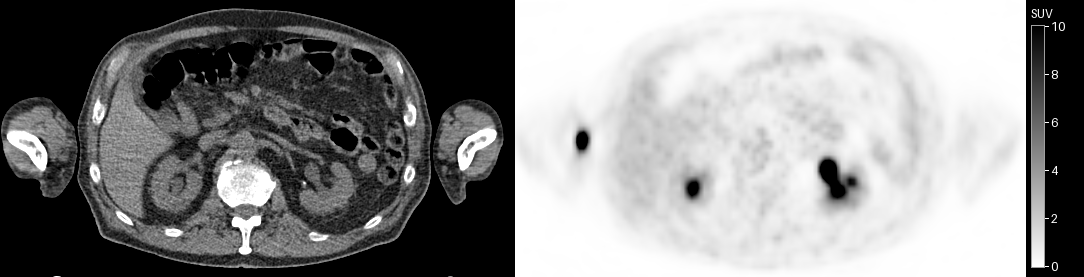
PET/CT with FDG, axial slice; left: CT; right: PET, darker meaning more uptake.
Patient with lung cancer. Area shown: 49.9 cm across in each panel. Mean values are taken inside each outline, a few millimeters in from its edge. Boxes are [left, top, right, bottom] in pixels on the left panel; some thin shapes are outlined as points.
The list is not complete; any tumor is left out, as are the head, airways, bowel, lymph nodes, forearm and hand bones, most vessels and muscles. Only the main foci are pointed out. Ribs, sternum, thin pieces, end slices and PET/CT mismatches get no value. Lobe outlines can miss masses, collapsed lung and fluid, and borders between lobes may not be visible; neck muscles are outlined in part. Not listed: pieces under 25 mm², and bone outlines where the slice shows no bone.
Abdominal level.
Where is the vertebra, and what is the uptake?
At [217, 172, 274, 205] and [232, 217, 259, 253]; SUVmean about 1.3.
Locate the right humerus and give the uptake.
At [7, 130, 47, 170]; SUVmean about 0.4.
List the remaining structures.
Right kidney: [149, 155, 202, 208]; SUVmean about 2.9, above the liver
Gallbladder: [127, 68, 143, 91]; SUVmean about 1.9, similar to the liver
Left deep back muscles: [252, 225, 334, 255]; SUVmean about 0.9
Right psoas: [203, 189, 219, 213]; SUVmean about 0.9
Right deep back muscles: [169, 228, 239, 251]; SUVmean about 0.9
Right ribs: [92, 100, 103, 122] and [91, 163, 99, 181] and [117, 211, 131, 224] and [164, 229, 180, 235]
Inferior vena cava: [198, 131, 223, 150]; SUVmean about 1.4, below the liver
Left humerus: [457, 127, 495, 170]; SUVmean about 0.5
Liver: [100, 75, 173, 216] and [137, 55, 143, 61]; SUVmean about 2.1
Left psoas: [275, 191, 283, 208]
Left ribs: [405, 105, 414, 124] and [405, 165, 413, 181] and [365, 216, 380, 227] and [309, 232, 328, 239]
Pancreas: [204, 100, 236, 127]; SUVmean about 0.9, below the liver
Left kidney: [300, 162, 353, 211]; SUVmean about 4.3, well above the liver
Aorta: [234, 129, 256, 156]; SUVmean about 2.0, similar to the liver
Increased uptake in or close to the left kidney lies at [303, 156, 344, 204]; peak over SUV 10, where the scale ends. On PET there is increased uptake at [169, 176, 187, 200], in or next to the right kidney (peak over SUV 10, where the scale ends).
There is increased uptake outside the named organs at [60, 128, 75, 154] (peak over SUV 10, where the scale ends).